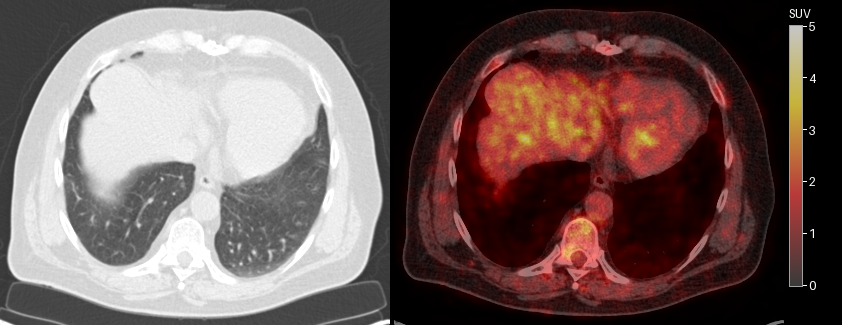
PET/CT with FDG, transverse slice (lung window); CT on the left, PET fused with CT on the right.
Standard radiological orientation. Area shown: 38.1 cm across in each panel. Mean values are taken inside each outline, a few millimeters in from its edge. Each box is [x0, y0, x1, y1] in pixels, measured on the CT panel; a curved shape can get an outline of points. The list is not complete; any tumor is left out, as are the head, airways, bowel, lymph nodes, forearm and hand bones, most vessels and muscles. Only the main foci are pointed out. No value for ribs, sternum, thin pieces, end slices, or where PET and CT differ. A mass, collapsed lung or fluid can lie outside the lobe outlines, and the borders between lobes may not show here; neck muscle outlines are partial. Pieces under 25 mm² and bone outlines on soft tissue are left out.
Lower chest and upper abdomen.
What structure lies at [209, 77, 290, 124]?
Right ventricle, SUVmean 1.5.
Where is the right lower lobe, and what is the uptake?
At [63, 80, 194, 265]; SUVmean 0.5.
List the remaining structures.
Left lower lobe: [214, 159, 328, 278]; SUVmean 0.5
Aorta: [191, 191, 219, 221]; SUVmean 1.6
Right ribs: [88, 56, 107, 78] and [60, 113, 68, 141] and [55, 160, 62, 185] and [60, 213, 79, 250] and outline 163,246 165,254 151,272 139,275 126,273 126,271 152,259
Vertebrae (parts of three levels): [161, 219, 204, 265] and [172, 268, 194, 279] and [178, 283, 184, 289]; SUVmean 2.2
Left ventricle: [234, 109, 293, 161]; SUVmean 2.5
Right middle lobe: [131, 52, 142, 58]
Liver: [84, 65, 197, 175]; SUVmean 2.4
Myocardium: [223, 93, 307, 176]; SUVmean 1.4
Inferior vena cava: [165, 137, 196, 161]; SUVmean 1.7
Right atrium: [197, 125, 205, 139]
Left upper lobe: [291, 106, 330, 162]; SUVmean 0.5
Left ribs: [311, 71, 330, 107] and [331, 140, 337, 168] and [323, 189, 333, 212] and [283, 236, 313, 272] and outline 206,250 209,252 212,263 222,273 234,279 235,283 221,281 212,275 203,259
Left deep back muscles: [188, 276, 239, 298]; SUVmean 1.1
Sternum: [199, 40, 227, 54]
Right deep back muscles: [128, 273, 173, 290]; SUVmean 1.1